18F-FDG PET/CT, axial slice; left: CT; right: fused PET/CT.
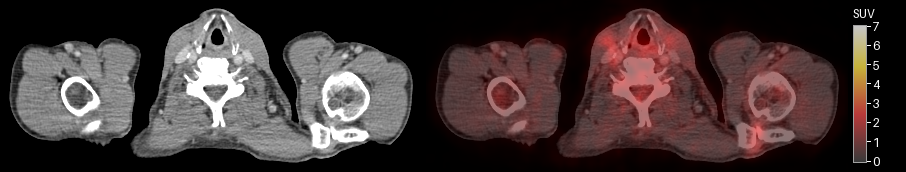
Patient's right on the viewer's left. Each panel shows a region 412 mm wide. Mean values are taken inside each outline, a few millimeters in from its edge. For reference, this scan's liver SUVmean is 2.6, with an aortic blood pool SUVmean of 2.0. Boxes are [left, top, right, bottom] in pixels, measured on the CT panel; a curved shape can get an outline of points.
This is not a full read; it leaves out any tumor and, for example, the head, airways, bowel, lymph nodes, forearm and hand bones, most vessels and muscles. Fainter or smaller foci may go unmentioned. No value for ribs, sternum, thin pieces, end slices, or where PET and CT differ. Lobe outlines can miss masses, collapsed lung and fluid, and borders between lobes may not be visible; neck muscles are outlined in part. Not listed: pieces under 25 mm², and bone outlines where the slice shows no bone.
The slice passes through the middle of the neck.
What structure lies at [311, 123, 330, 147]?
Left clavicle, mean SUV 1.2.
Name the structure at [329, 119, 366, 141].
Left scapula, mean SUV 0.6.
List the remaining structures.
Left humerus: [323, 72, 369, 122]; mean SUV 1.0
Cervical vertebra: outline 210,62 222,62 227,73 234,73 241,67 239,76 247,77 240,81 235,74 231,76 233,83 242,85 243,89 223,102 220,107 223,124 218,118 216,126 212,124 214,112 210,105 190,94 189,82 184,77 197,81 200,76 190,68 200,73 201,67; mean SUV 1.6
Left paraspinal muscles (part): [226, 104, 245, 128]; mean SUV 0.8
Right paraspinal muscles (part): [181, 107, 205, 128]; mean SUV 0.9
Right humerus: [61, 76, 98, 115]; mean SUV 1.1
Right scapula: [87, 122, 98, 129]